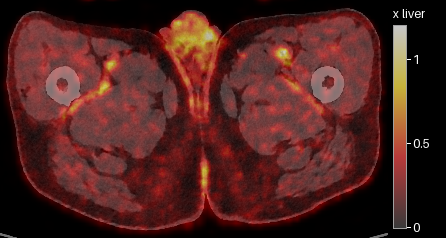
PET/CT with FDG, transverse slice; PET fused with CT.
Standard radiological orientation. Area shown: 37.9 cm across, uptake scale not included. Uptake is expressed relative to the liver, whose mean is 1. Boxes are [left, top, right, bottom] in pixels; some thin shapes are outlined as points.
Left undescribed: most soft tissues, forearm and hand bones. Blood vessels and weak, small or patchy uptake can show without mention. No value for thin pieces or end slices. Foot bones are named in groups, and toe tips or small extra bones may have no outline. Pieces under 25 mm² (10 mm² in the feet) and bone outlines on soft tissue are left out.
The slice passes through the thighs.
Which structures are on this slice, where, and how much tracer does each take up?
Left gluteus maximus at [285, 140, 342, 193]. Right gluteus maximus at [55, 142, 127, 206]. Left femur at [312, 65, 344, 101]. Right femur: [46, 65, 80, 104].